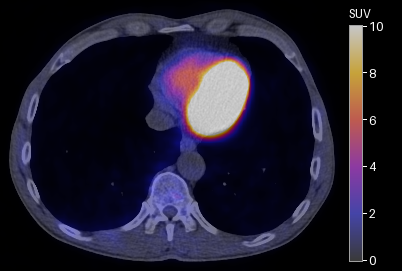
[18F]FDG PET/CT, transverse slice; PET fused with CT.
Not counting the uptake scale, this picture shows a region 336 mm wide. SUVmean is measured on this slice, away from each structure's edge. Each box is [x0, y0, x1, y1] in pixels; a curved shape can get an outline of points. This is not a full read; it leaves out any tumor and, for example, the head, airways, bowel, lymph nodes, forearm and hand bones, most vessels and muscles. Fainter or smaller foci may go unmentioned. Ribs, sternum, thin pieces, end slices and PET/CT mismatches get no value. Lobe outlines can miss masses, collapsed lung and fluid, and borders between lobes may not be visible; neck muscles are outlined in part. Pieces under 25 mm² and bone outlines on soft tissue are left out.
Chest.
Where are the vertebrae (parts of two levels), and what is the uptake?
At [145, 173, 195, 233] and [166, 225, 173, 239]; SUVmean about 1.6.
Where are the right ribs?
At [28, 93, 38, 121] and [22, 142, 30, 162] and [28, 179, 38, 203] and [122, 202, 150, 230] and [59, 224, 88, 239].
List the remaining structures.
Left deep back muscles: [174, 227, 228, 253]; SUVmean about 0.8
Right middle lobe: [43, 36, 167, 90]; SUVmean about 0.2
Right lower lobe: [31, 76, 178, 230]; SUVmean about 0.3
Left ventricle: [208, 63, 245, 116]; over SUV 10, where the scale ends
Left upper lobe: [237, 37, 307, 109]; SUVmean about 0.3
Aorta: [177, 151, 205, 179]; SUVmean about 0.7
Left lower lobe: [194, 93, 313, 233]; SUVmean about 0.4
Right deep back muscles: [114, 227, 165, 250]; SUVmean about 0.7
Inferior vena cava: [145, 110, 172, 130]; SUVmean about 0.6
Right ventricle: [163, 51, 227, 104]; SUVmean about 5.3
Left ribs: [311, 107, 321, 139] and [311, 156, 319, 178] and [294, 199, 309, 221] and [190, 202, 218, 233] and [245, 233, 275, 246]
Myocardium: [189, 59, 253, 132]; over SUV 10, where the scale ends
Sternum: [164, 25, 189, 32]